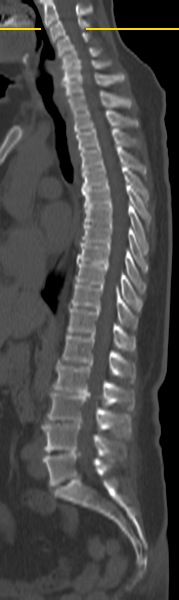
The yellow line on this side view shows where the following axial slice lies.
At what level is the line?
Level: C3.
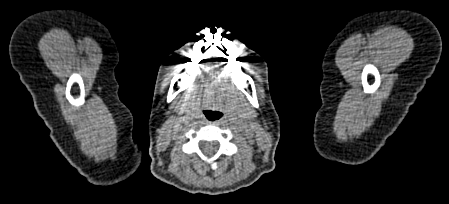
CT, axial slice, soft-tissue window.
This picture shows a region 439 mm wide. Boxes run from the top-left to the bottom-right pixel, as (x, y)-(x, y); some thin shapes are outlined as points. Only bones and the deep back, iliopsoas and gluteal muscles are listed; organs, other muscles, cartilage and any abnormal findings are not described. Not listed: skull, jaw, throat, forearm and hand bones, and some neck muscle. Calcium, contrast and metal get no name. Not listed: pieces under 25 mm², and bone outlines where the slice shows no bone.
Labeled structures:
- C3 vertebra: (184, 126)-(234, 168)
- Left humerus: (362, 64)-(379, 93)
- Right humerus: (66, 73)-(84, 107)